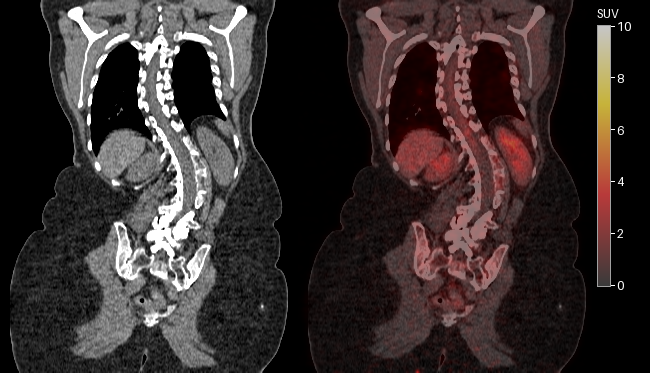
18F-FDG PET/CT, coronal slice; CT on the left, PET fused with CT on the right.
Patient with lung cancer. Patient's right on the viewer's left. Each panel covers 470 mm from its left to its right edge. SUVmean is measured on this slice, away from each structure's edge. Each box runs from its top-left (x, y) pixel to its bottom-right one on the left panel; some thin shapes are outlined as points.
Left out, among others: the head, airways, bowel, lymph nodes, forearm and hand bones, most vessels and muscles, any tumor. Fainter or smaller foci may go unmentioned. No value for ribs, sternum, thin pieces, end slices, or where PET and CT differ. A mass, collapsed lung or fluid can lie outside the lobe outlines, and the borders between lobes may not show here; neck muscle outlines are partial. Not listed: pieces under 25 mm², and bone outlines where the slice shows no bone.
The plane lies in the back part of the trunk.
Structures:
Left kidney: (196, 126) to (233, 185); mean SUV 2.6
Right kidney: (126, 152) to (153, 181); mean SUV 2.5
Liver: (98, 129) to (144, 177); mean SUV 2.0
Lower lobe of the left lung: (171, 43) to (225, 130); mean SUV 0.7
Lower lobe of the right lung: (91, 64) to (150, 153); mean SUV 0.7
Upper lobe of the left lung: (198, 45) to (202, 48)
Upper lobe of the right lung: (99, 43) to (137, 76); mean SUV 0.6
Spleen: (215, 120) to (228, 134)
Left paraspinal muscles: (163, 6) to (181, 40) and (196, 229) to (211, 241); mean SUV 0.7
Right paraspinal muscles: (131, 193) to (159, 235) and (138, 9) to (156, 40); mean SUV 0.7
Left gluteus maximus: (163, 266) to (214, 363); mean SUV 0.5
Right gluteus maximus: (79, 247) to (134, 353); mean SUV 0.5
Right gluteus medius: (104, 229) to (117, 260); mean SUV 0.7
Left psoas muscle: (203, 193) to (209, 213)
Left iliac bone: (187, 244) to (209, 286); mean SUV 1.5
Right iliac bone: (114, 221) to (131, 276); mean SUV 1.6
Sacrum and coccyx: (127, 249) to (167, 278) and outline (156, 240) (169, 244) (173, 251) (171, 258) (174, 261) (179, 257) (183, 257) (181, 267) (186, 274) (186, 288) (177, 290) (175, 285) (172, 284) (171, 281) (175, 278) (175, 274) (168, 265) (167, 251) (162, 246) (157, 248) (155, 252) (152, 252) (150, 248) (156, 245) and (144, 306) to (174, 325); mean SUV 1.2
Left scapula: outline (237, 6) (243, 6) (245, 14) (228, 34) (233, 67) (233, 83) (231, 85) (229, 47) (225, 37) (210, 29) (209, 26) (219, 30) (228, 26); mean SUV 0.9
Right scapula: outline (76, 6) (78, 6) (80, 7) (81, 9) (81, 18) (82, 20) (85, 22) (86, 25) (88, 26) (89, 29) (91, 30) (93, 34) (101, 34) (102, 32) (104, 32) (105, 30) (106, 32) (105, 35) (102, 35) (101, 36) (99, 36) (98, 38) (96, 38) (95, 40) (94, 40) (93, 42) (91, 43) (89, 48) (87, 49) (87, 51) (86, 52) (86, 59) (85, 60) (85, 63) (84, 64) (84, 66) (83, 67) (83, 74) (82, 75) (82, 83) (81, 84) (81, 106) (78, 106) (78, 103) (79, 102) (79, 96) (80, 95) (80, 92) (81, 91) (81, 75) (82, 74) (82, 67) (84, 65) (84, 60) (85, 59) (85, 52) (87, 50) (87, 47) (88, 46) (88, 39) (85, 35) (85, 34) (83, 33) (81, 29) (81, 26) (79, 25) (78, 22) (75, 20) (73, 20) (72, 18) (70, 18) (70, 17) (68, 16) (68, 11) (69, 11) (70, 9) (72, 8) (72, 7) (75, 7); mean SUV 1.1
Vertebrae (parts of 17 levels): (158, 7) to (160, 10) and (158, 15) to (161, 21) and (157, 26) to (162, 33) and (173, 32) to (181, 40) and (152, 36) to (167, 46) and (140, 43) to (156, 55) and (159, 47) to (172, 59) and (144, 56) to (151, 65) and (160, 56) to (166, 66) and (140, 71) to (145, 83) and (157, 71) to (161, 80) and (156, 84) to (161, 93) and (140, 88) to (144, 98) and (157, 94) to (163, 104) and (143, 103) to (147, 110) and (162, 105) to (169, 115) and (149, 116) to (155, 126) and (170, 120) to (178, 130) and (156, 127) to (166, 143) and (182, 137) to (195, 151) and (163, 142) to (174, 158) and (191, 152) to (204, 171) and (167, 157) to (180, 173) and (195, 172) to (205, 192) and (170, 174) to (181, 190) and (171, 189) to (181, 209) and (195, 195) to (203, 207) and (156, 204) to (176, 228) and (172, 212) to (200, 237) and (152, 217) to (156, 226) and (147, 229) to (178, 245) and (182, 229) to (187, 237); mean SUV 1.4
Right ribs: (106, 34) to (127, 48) and (131, 41) to (141, 48) and (138, 52) to (143, 59) and (96, 54) to (106, 68) and (138, 67) to (142, 76) and (91, 75) to (97, 87) and (137, 82) to (140, 93) and (88, 96) to (92, 104) and (138, 97) to (141, 108) and (87, 112) to (90, 123) and (145, 120) to (148, 125) and (153, 137) to (155, 140) and (88, 139) to (90, 149) and (160, 154) to (164, 160) and (95, 161) to (99, 170) and (112, 180) to (118, 185) and (135, 186) to (139, 188)
Left ribs: (182, 34) to (210, 44) and (173, 47) to (178, 53) and (207, 52) to (216, 61) and (167, 58) to (172, 66) and (211, 66) to (217, 74) and (162, 71) to (169, 78) and (213, 77) to (219, 87) and (163, 81) to (169, 89) and (215, 90) to (220, 98) and (165, 92) to (172, 100) and (220, 105) to (226, 115) and (170, 107) to (176, 113) and (178, 120) to (182, 128) and (234, 135) to (237, 147) and (234, 167) to (236, 177)
On PET there is increased uptake at (207, 141) to (216, 147), in or next to the left kidney (SUV up to 4.3 here).